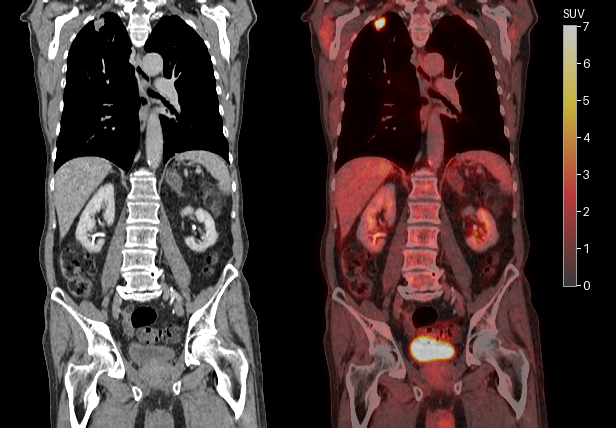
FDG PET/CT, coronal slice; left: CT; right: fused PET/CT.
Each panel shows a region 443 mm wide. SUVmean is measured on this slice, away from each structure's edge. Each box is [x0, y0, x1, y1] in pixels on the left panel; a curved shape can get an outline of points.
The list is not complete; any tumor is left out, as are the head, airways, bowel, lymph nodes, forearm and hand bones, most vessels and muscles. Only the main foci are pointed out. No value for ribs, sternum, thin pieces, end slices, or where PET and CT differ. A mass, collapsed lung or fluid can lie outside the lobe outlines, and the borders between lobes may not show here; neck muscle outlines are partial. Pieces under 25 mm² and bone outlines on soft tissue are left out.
The plane lies in the middle of the trunk.
Right adrenal gland: [109, 169, 114, 172]. The urinary bladder is at [128, 334, 173, 363], peak above SUV 7, the top of the scale. The left kidney is at [181, 206, 216, 251], SUVmean 2.0. Right kidney [76, 182, 114, 252]: SUVmean 2.1. The liver is at [55, 156, 110, 237], SUVmean 2.1. Left lower lobe, [159, 103, 228, 162], SUVmean 0.3. Right lower lobe, [54, 77, 139, 170], SUVmean 0.3. Left upper lobe, [144, 15, 217, 106], SUVmean 0.3. Right upper lobe [63, 13, 133, 108]: SUVmean 0.3. Spleen outline 185,150 207,150 216,154 228,169 230,189 227,192 220,189 217,178 210,174 210,171 202,162 190,159 176,159 176,154: SUVmean 1.8. Aorta [145, 113, 162, 168] and [143, 53, 162, 76]: SUVmean 1.3. The left iliac artery is at [170, 287, 181, 303]. Left iliac vein, [174, 300, 183, 316] and [160, 282, 169, 296], SUVmean 1.1. Right iliac vein [112, 295, 120, 318]: SUVmean 1.2. The portal and splenic vein is at [195, 169, 200, 172]. The pulmonary artery is at [157, 79, 178, 106], SUVmean 1.5. The left gluteus medius is at [227, 278, 247, 341], SUVmean 0.8. The right gluteus medius is at [50, 302, 69, 367], SUVmean 0.8. Left gluteus minimus, [215, 293, 233, 344], SUVmean 0.7. Right gluteus minimus, [62, 310, 86, 361], SUVmean 1.0. The left iliopsoas is at outline 161,208 164,212 164,219 169,225 170,234 187,270 189,299 193,300 201,289 216,282 217,278 221,276 221,282 216,292 202,307 195,311 188,311 185,298 165,266 160,239, SUVmean 0.8. Right psoas [102, 208, 124, 299]: SUVmean 1.0. The right iliopsoas is at [68, 298, 106, 320], SUVmean 0.8. Left ilium and acetabulum outline 228,263 235,268 236,275 228,282 217,300 213,319 216,333 214,337 203,337 195,342 192,352 197,359 197,363 186,365 184,351 189,319 196,310 202,308 212,295 217,292 223,279 224,268: SUVmean 0.8. Left inferior pubic (ischiopubic) ramus and ischium: [172, 381, 180, 393]. Right ilium and acetabulum outline 54,287 61,289 67,303 76,312 94,321 99,321 108,327 108,333 122,360 122,376 117,378 109,374 112,360 106,354 92,354 88,350 88,340 83,327 61,303 52,299 51,293: SUVmean 0.9. The right inferior pubic (ischiopubic) ramus and ischium are at [132, 387, 140, 401]. Sacrum [123, 291, 158, 301]: SUVmean 1.2. The left clavicle is at [199, 0, 206, 3]. The left femur is at [192, 334, 247, 418], SUVmean 0.5. Right femur [65, 351, 112, 427]: SUVmean 0.5. The left scapula is at outline 201,4 206,4 208,8 222,6 227,11 227,16 225,17 225,35 228,41 227,61 220,50 217,24 209,16 205,16 201,12, SUVmean 0.9. Right scapula, outline 74,6 77,12 75,16 71,16 69,20 62,24 58,34 55,55 52,59 49,59 49,43 54,37 57,13 69,13 and [43, 0, 47, 1], SUVmean 1.0. Vertebrae (parts of 9 levels), [115, 0, 134, 8] and [144, 0, 164, 10] and [123, 9, 152, 29] and [130, 30, 147, 44] and [134, 169, 148, 174] and [127, 178, 158, 198] and [126, 203, 158, 222] and [124, 225, 157, 247] and [121, 250, 156, 269] and [117, 270, 161, 292], SUVmean 1.9. Right ribs at [119, 11, 123, 16] and [84, 17, 92, 23] and [70, 36, 75, 40] and [63, 51, 67, 57] and [62, 64, 65, 72] and [60, 79, 64, 87] and [60, 101, 62, 112] and [56, 124, 59, 134] and [52, 148, 56, 160] and [50, 178, 53, 189]. Left ribs at [153, 13, 159, 16] and [185, 21, 195, 29] and [204, 41, 209, 48] and [210, 56, 214, 63] and [214, 71, 217, 78] and [217, 86, 220, 93] and [218, 105, 222, 115] and [223, 126, 227, 136] and [229, 154, 231, 162] and [232, 182, 234, 190] and [231, 212, 234, 215].
There is a focus of increased uptake in the right lung field, in or next to the right upper lobe (peak above SUV 7, the top of the scale), at [92, 17, 104, 29].